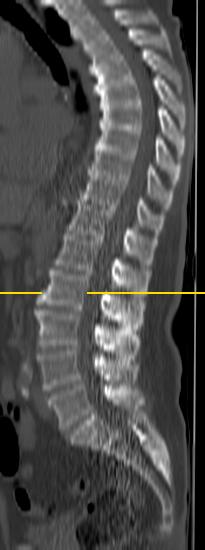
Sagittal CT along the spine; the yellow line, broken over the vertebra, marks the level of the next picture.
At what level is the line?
Level: L2.
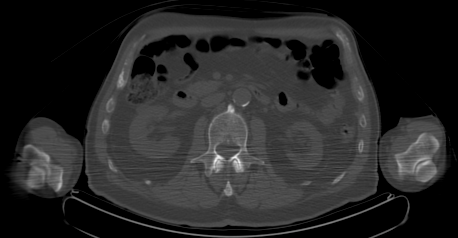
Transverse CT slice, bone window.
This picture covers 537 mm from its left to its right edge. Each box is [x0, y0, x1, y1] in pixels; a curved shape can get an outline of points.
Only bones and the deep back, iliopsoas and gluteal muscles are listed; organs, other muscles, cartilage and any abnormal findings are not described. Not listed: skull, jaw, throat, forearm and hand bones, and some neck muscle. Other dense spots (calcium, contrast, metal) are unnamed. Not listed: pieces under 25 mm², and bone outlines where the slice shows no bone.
Part of L1: [224, 182, 231, 195] and [215, 161, 222, 171] and [232, 161, 238, 171]. The L2 vertebra is at outline 228,109 238,114 246,125 247,153 262,163 251,163 241,171 234,158 228,161 240,147 234,142 221,142 214,150 224,160 218,159 210,174 206,175 204,163 191,160 207,151 210,123. Left 8th rib at [358, 88, 363, 99]. The left 9th rib is at [359, 115, 366, 126]. Left 10th rib: [358, 140, 363, 151]. Left 11th rib at [333, 172, 344, 183]. The left 12th rib is at [302, 182, 310, 184]. Right 9th rib: [106, 98, 112, 110]. Right 10th rib: [102, 119, 108, 132]. Right 11th rib: [108, 160, 115, 171]. Left humerus: [395, 133, 438, 176]. The right humerus is at [25, 145, 62, 190]. Left deep back muscles: [235, 167, 295, 207]. The right deep back muscles are at [156, 168, 221, 206]. The left psoas is at [250, 118, 263, 152]. The right psoas is at [192, 119, 204, 152].